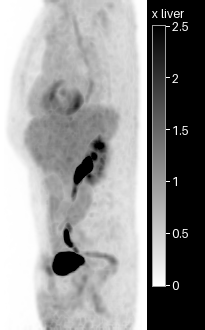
FDG PET maximum intensity projection (MIP), seen from the left side, shoulders to thighs, in inverted gray scale.
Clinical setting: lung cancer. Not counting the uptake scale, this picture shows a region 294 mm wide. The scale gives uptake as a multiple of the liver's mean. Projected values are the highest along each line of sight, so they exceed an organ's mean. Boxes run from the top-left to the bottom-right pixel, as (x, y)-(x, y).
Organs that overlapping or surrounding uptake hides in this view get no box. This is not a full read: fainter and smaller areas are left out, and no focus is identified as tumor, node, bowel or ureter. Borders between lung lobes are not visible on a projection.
Visible uptake, head to foot:
- Heart: (27, 74)-(89, 120); peak uptake 2.2 times the liver's mean
- Liver: (22, 103)-(120, 188); projected value about 1.1 x the liver's mean
- Urinary bladder: (50, 249)-(85, 275); peak above 2.5 times the liver's mean, the top of the scale
- Kidney region: (76, 129)-(110, 188); peak above 2.5 times the liver's mean, the top of the scale
Further increased uptake at (62, 229)-(72, 248) (peak above 2.5 times the liver's mean, the top of the scale) lies outside the named organs, though on this projection it may overlap them.